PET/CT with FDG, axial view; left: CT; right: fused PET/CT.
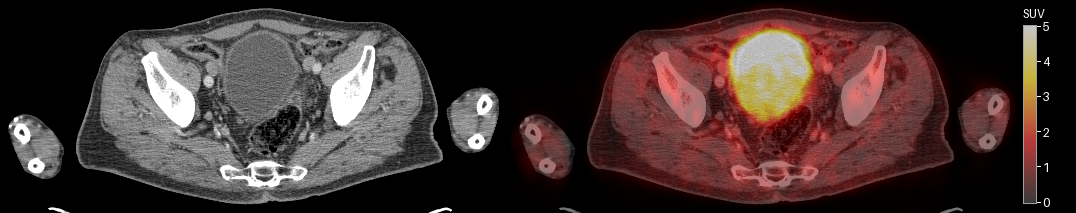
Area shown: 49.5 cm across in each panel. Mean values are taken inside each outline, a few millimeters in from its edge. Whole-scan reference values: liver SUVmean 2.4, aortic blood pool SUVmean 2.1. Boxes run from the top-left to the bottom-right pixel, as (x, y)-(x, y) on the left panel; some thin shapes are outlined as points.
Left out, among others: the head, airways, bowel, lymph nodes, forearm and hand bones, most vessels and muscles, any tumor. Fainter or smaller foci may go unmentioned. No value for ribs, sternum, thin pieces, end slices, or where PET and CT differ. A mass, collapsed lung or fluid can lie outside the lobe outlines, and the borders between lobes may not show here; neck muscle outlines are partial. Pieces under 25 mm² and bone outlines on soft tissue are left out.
The slice passes through the pelvis.
[{"structure": "urinary bladder", "location": "(222, 35)-(298, 101)", "uptake": "peak over SUV 5, where the scale ends"}, {"structure": "left external iliac artery", "location": "(313, 63)-(320, 73)"}, {"structure": "right external iliac artery", "location": "(204, 77)-(212, 87)"}, {"structure": "left external iliac vein", "location": "(304, 58)-(312, 70)"}, {"structure": "right external iliac vein", "location": "(210, 68)-(215, 73)"}, {"structure": "left gluteus maximus", "location": "(309, 125)-(406, 184)", "uptake": "SUVmean about 0.7"}, {"structure": "right gluteus maximus", "location": "(113, 131)-(223, 187)", "uptake": "SUVmean about 0.8"}, {"structure": "left gluteus medius", "location": "(356, 52)-(417, 133)", "uptake": "SUVmean about 0.7"}, {"structure": "right gluteus medius", "location": "(102, 65)-(155, 133) and (161, 132)-(172, 139)", "uptake": "SUVmean about 0.7"}, {"structure": "left gluteus minimus", "location": "(363, 51)-(395, 116)", "uptake": "SUVmean about 0.8"}, {"structure": "right gluteus minimus", "location": "outline (127, 57) (137, 61) (146, 91) (168, 120) (150, 114) (133, 96) (124, 71)", "uptake": "SUVmean about 0.9"}, {"structure": "left iliopsoas", "location": "outline (360, 35) (371, 42) (362, 49) (355, 64) (331, 84) (324, 82) (321, 77) (324, 66)", "uptake": "SUVmean about 0.9"}, {"structure": "right iliopsoas", "location": "(144, 43)-(198, 90)", "uptake": "SUVmean about 0.9"}, {"structure": "left ilium", "location": "(330, 46)-(374, 124)", "uptake": "SUVmean about 1.2"}, {"structure": "right ilium", "location": "(141, 52)-(194, 127)", "uptake": "SUVmean about 1.2"}, {"structure": "sacrum", "location": "(219, 162)-(306, 185)", "uptake": "SUVmean about 1.0"}]